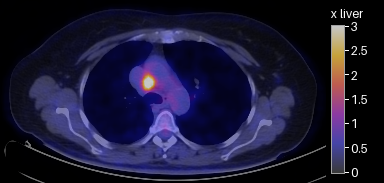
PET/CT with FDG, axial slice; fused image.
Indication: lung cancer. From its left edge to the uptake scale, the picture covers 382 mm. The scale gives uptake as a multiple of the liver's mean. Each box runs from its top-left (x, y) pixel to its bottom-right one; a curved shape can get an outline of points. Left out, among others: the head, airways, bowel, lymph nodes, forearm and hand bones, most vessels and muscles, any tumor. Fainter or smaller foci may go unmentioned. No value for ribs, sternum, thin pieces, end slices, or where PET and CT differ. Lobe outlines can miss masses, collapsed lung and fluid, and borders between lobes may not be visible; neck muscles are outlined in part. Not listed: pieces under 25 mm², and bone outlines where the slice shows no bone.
Thoracic level.
[{"structure": "lower lobe of the left lung", "location": "(176, 108) to (240, 143)", "uptake": "about 0.3 x liver"}, {"structure": "upper lobe of the left lung", "location": "(164, 42) to (250, 121)", "uptake": "about 0.2 x liver"}, {"structure": "upper lobe of the right lung", "location": "(84, 42) to (152, 142)", "uptake": "about 0.3 x liver"}, {"structure": "aorta", "location": "outline (149, 61) (161, 62) (172, 82) (185, 89) (189, 107) (183, 114) (176, 114) (172, 110) (168, 101) (168, 90) (145, 67)", "uptake": "about 0.7 x liver"}, {"structure": "left paraspinal muscles", "location": "(168, 144) to (191, 160)", "uptake": "about 0.5 x liver"}, {"structure": "right paraspinal muscles", "location": "(137, 144) to (161, 158)", "uptake": "about 0.4 x liver"}, {"structure": "left scapula", "location": "(221, 119) to (271, 159)"}, {"structure": "right scapula", "location": "outline (57, 108) (66, 108) (72, 129) (93, 146) (100, 149) (101, 152) (93, 152) (90, 149) (89, 144) (70, 129) (66, 116) (63, 113) (57, 112)"}, {"structure": "sternum", "location": "(156, 30) to (177, 43)"}, {"structure": "vertebrae (parts of two levels)", "location": "(154, 111) to (175, 131) and (154, 137) to (160, 141) and (153, 139) to (176, 150)"}, {"structure": "right ribs", "location": "(80, 73) to (87, 96) and (80, 111) to (88, 127) and (131, 127) to (154, 146) and (94, 135) to (110, 148)"}, {"structure": "left ribs", "location": "(248, 77) to (254, 94) and (247, 107) to (254, 122) and (175, 128) to (198, 148) and (222, 134) to (238, 147)"}]
Focal uptake in the chest, right of the midline, next to the aorta, at (141, 72) to (156, 90): peak above the display maximum of 3 x liver.